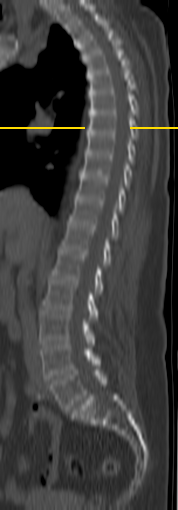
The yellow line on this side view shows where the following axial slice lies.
The line crosses the T7 vertebral body.
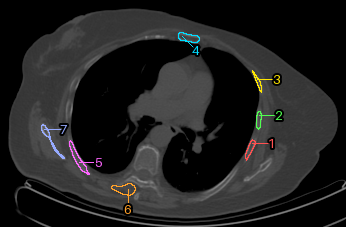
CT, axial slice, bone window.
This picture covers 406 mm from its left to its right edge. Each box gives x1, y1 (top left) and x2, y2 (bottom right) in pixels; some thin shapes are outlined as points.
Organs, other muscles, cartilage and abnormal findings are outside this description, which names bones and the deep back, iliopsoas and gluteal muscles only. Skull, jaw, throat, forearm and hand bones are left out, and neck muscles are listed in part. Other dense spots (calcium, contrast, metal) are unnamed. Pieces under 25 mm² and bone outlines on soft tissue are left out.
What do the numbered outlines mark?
1: left 6th rib
2: left 5th rib
3: left 4th rib
4: sternum
5: right 7th rib
6: right deep back muscles
7: right scapula
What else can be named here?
Part of T6: x1=134 y1=193 x2=138 y2=199
T7 vertebra: x1=133 y1=146 x2=158 y2=174 and outline 130,176 135,176 141,181 150,180 154,182 159,186 162,194 159,195 150,186 141,187 133,181 118,184 119,180
Left 7th rib: outline 234,169 236,170 232,177 219,190 202,200 193,200 218,185
Right 4th rib: x1=85 y1=56 x2=99 y2=68
Right 5th rib: x1=70 y1=78 x2=78 y2=90
Right 6th rib: x1=66 y1=101 x2=72 y2=119
Left scapula: x1=244 y1=159 x2=271 y2=180
Left deep back muscles: x1=142 y1=190 x2=167 y2=203